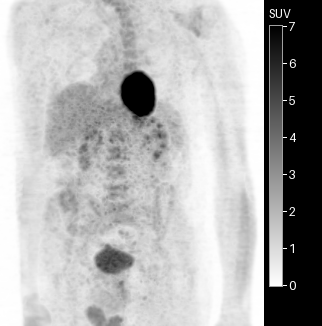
MIP of an FDG PET scan, seen from 25° left of the front (left anterior oblique), shoulders to thighs, in inverted gray scale.
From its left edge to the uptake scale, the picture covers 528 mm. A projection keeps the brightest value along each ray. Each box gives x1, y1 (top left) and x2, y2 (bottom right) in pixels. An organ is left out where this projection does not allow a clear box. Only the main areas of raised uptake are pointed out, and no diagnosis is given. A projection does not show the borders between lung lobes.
Organs that stand out:
- Heart: x1=86 y1=62 x2=157 y2=119; peak above the display maximum of SUV 7
- Liver: x1=45 y1=82 x2=129 y2=159; around SUV 2.6 as projected
- Spleen: x1=140 y1=99 x2=186 y2=150; around SUV 1.8 as projected
- Left kidney: x1=130 y1=112 x2=172 y2=167; SUV up to 5.2 here
- Right kidney: x1=73 y1=123 x2=109 y2=176; SUV up to 4.7 here
- Bladder: x1=93 y1=244 x2=135 y2=276; SUV up to 5.4 here